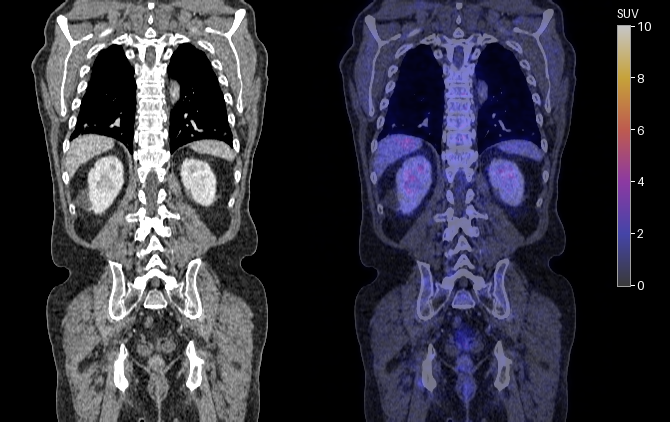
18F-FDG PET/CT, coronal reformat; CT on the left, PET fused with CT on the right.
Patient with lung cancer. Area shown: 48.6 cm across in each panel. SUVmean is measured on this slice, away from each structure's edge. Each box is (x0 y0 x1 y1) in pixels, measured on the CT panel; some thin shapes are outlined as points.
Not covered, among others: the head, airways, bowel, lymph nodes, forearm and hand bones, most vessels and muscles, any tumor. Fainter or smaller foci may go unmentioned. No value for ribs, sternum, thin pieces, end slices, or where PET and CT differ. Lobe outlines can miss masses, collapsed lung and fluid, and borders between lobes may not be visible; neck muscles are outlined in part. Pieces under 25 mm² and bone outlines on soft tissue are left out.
The plane lies in the back part of the trunk.
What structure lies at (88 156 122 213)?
Right kidney, mean SUV 2.2, similar to the liver.
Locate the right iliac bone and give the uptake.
At (109 261 124 320); mean SUV 1.1.
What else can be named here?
Aorta: (170 81 178 100)
Vertebrae (parts of 17 levels): (148 4 152 8) and (148 17 152 23) and (145 28 154 37) and (128 34 172 50) and (139 49 144 61) and (154 49 161 67) and (142 64 145 67) and (139 68 162 83) and (139 84 163 97) and (137 99 163 113) and (137 116 161 128) and (139 131 163 147) and (137 150 164 166) and (137 167 149 183) and (156 169 164 181) and (158 189 166 202) and (139 191 144 202) and (161 204 178 218) and outline 139,208 142,208 143,219 157,218 161,221 164,229 163,235 157,233 154,227 151,226 142,239 140,221 127,220 126,218 127,214 138,212 and (165 227 171 235) and (135 229 139 239) and (145 236 162 252) and (141 251 143 254) and (146 253 164 269) and (137 268 171 282); mean SUV 1.7
Left paraspinal muscles: (165 223 194 263) and (153 8 172 35); mean SUV 0.7
Right ribs: (101 30 110 37) and (112 34 128 44) and (87 45 103 57) and (126 49 133 59) and (135 64 140 74) and (80 66 89 76) and (136 79 139 87) and (78 83 86 93) and (71 99 79 110) and (69 116 75 128) and (134 131 136 142) and (63 141 68 151) and (134 152 136 158) and (62 173 67 183) and (69 204 73 213)
Liver: (66 135 113 177); mean SUV 2.0
Right scapula: outline 59,15 66,19 67,31 75,41 92,34 86,40 81,40 75,44 66,60 62,86 62,100 65,107 63,115 61,112 61,86 65,60 70,50 70,45 57,22; mean SUV 0.7
Left iliac bone: (184 259 200 318); mean SUV 1.1
Upper lobe of the right lung: (87 45 129 89); mean SUV 0.5, well below the liver
Sacrum: (165 281 185 312) and (123 281 144 314) and (143 291 166 308); mean SUV 1.0
Left psoas muscle: (170 180 176 190)
Left gluteus maximus: (215 293 251 421); mean SUV 0.5
Upper lobe of the left lung: outline 183,43 189,43 204,54 218,81 218,85 197,59 188,53 176,52 179,45
Lower lobe of the right lung: (71 68 135 153); mean SUV 0.6, well below the liver
Lower lobe of the left lung: (167 53 232 153); mean SUV 0.7, well below the liver
Right psoas muscle: (127 176 135 200)
Right gluteus medius: (94 266 111 316); mean SUV 0.5
Right gluteus maximus: (62 287 96 421); mean SUV 0.5
Left gluteus medius: (198 264 219 322); mean SUV 0.4
Left ribs: (172 34 187 44) and (198 41 213 52) and (163 49 171 59) and (212 60 220 68) and (161 62 165 74) and (219 77 227 85) and (224 94 232 104) and (228 114 233 125) and (164 114 165 121) and (164 129 166 138) and (233 139 238 151) and (167 152 169 158) and (234 171 239 183) and (229 199 233 205)
Left kidney: (179 159 216 205); mean SUV 2.1, similar to the liver
Spleen: (191 141 233 160); mean SUV 1.7, similar to the liver
Right paraspinal muscles: (126 9 147 37) and (117 242 143 273); mean SUV 0.7
Left scapula: outline 238,9 243,9 244,11 243,18 241,19 240,21 240,23 238,24 235,31 233,32 230,38 230,40 233,45 233,48 236,53 236,57 238,60 238,70 239,71 239,74 240,75 240,80 241,81 241,91 240,92 240,98 241,99 241,110 240,112 239,112 239,111 237,110 237,107 236,106 237,104 237,99 239,97 239,92 241,89 241,83 240,82 240,79 238,78 237,76 237,62 236,61 236,56 231,48 231,45 228,39 226,38 224,35 219,35 218,33 211,33 210,31 207,31 207,28 210,28 211,30 218,30 218,31 220,32 221,34 222,33 222,30 222,33 223,34 224,34 225,32 227,32 228,30 230,29 231,26 233,25 233,21 234,20 235,13 236,11 238,10; mean SUV 0.8
Right ischium: (114 343 127 391); mean SUV 0.5
Left ischium: (186 341 202 391); mean SUV 0.5